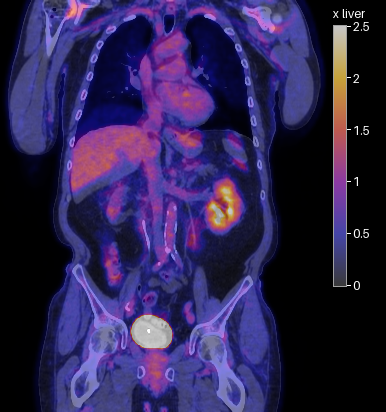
[18F]FDG PET/CT, coronal reformat; fused image.
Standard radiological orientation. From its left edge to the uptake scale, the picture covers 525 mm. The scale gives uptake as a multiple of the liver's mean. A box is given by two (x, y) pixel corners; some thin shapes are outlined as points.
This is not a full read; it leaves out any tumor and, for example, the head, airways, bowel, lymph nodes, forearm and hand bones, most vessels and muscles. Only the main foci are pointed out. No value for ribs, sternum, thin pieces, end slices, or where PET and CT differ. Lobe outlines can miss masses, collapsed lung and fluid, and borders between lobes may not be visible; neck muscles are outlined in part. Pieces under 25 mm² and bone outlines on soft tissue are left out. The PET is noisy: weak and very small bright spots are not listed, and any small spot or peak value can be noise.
The plane lies in the middle of the trunk.
Left adrenal gland at (186, 176)-(195, 187). Urinary bladder, (134, 321)-(166, 346), peak over 2.5 x liver, where the scale ends. Left kidney, (204, 179)-(242, 234), mean uptake 1.6 times the liver's. The right kidney is at (107, 186)-(128, 225). Liver, (71, 125)-(142, 203) and (155, 141)-(160, 156), mean uptake on this slice 1.1 times the whole liver's mean. Left lower lobe (198, 103)-(251, 137): mean uptake 0.1 times the liver's. Right lower lobe (74, 106)-(140, 141): mean uptake 0.5 times the liver's. Right middle lobe (84, 81)-(140, 110): mean uptake 0.3 times the liver's. Left upper lobe, (186, 16)-(246, 105), mean uptake 0.3 times the liver's. Right upper lobe (91, 18)-(148, 84): mean uptake 0.3 times the liver's. Pancreas, (193, 164)-(215, 175), mean uptake 0.4 times the liver's. The spleen is at (222, 139)-(246, 163). Stomach, (173, 136)-(201, 157), mean uptake 0.9 times the liver's. Myocardium outline (190, 87) (203, 88) (213, 98) (212, 113) (202, 124) (187, 125) (179, 119) (179, 117) (195, 119) (206, 107) (206, 101) (202, 96) (196, 93) (188, 93) (187, 91): mean uptake 0.7 times the liver's. Left atrium, (156, 84)-(186, 116), mean uptake 1.0 times the liver's. The right atrium is at (147, 98)-(160, 116), mean uptake 1.0 times the liver's. The left ventricle is at (180, 92)-(205, 118), mean uptake 1.1 times the liver's. The aorta is at (155, 38)-(186, 58) and (164, 204)-(176, 248), mean uptake 1.0 times the liver's. The left common iliac artery is at (171, 248)-(183, 266). The left iliac artery is at (184, 302)-(190, 311). The right iliac artery is at outline (166, 249) (170, 249) (170, 251) (163, 264) (159, 269) (152, 270) (153, 265) (165, 257) and (126, 301)-(132, 308). Left iliac vein at (186, 312)-(194, 323). Right iliac vein at (126, 308)-(134, 317). Right common iliac vein: (158, 255)-(160, 259). The inferior vena cava is at (141, 114)-(164, 253), mean uptake 0.9 times the liver's. The portal and splenic vein is at (184, 166)-(192, 171). The pulmonary artery is at (153, 59)-(184, 78), mean uptake 1.0 times the liver's. Left gluteus medius (240, 295)-(264, 342): mean uptake 0.5 times the liver's. Right gluteus medius, (59, 289)-(78, 341), mean uptake 0.5 times the liver's. Left gluteus minimus (229, 299)-(243, 345): mean uptake 0.3 times the liver's. The right gluteus minimus is at (78, 284)-(90, 339), mean uptake 0.4 times the liver's. Left iliopsoas outline (198, 271) (203, 276) (209, 299) (222, 299) (239, 280) (242, 280) (234, 297) (207, 322) (198, 322) (197, 320) (194, 286): mean uptake 0.4 times the liver's. The right iliopsoas is at outline (132, 273) (137, 274) (135, 289) (123, 305) (120, 316) (115, 317) (94, 294) (88, 279) (96, 284) (104, 295) (115, 299) (120, 295) (124, 284), mean uptake 0.5 times the liver's. Left ilium and acetabulum outline (246, 276) (250, 276) (253, 283) (244, 294) (239, 296) (231, 309) (224, 323) (223, 336) (218, 338) (209, 336) (204, 341) (196, 341) (193, 354) (190, 354) (191, 331) (196, 325) (213, 320) (225, 305) (235, 297): mean uptake 0.6 times the liver's. Left pubic bone (166, 367)-(173, 380): mean uptake 0.6 times the liver's. Right ilium and acetabulum outline (77, 264) (81, 265) (84, 278) (102, 307) (110, 315) (125, 323) (127, 330) (125, 348) (121, 348) (121, 342) (117, 335) (113, 335) (107, 330) (97, 330) (94, 326) (94, 312) (91, 308) (90, 299) (83, 286) (73, 275) (73, 267): mean uptake 0.6 times the liver's. Right inferior pubic (ischiopubic) ramus at (138, 365)-(145, 377). Left femur (198, 336)-(244, 411): mean uptake 0.4 times the liver's. Right femur (71, 328)-(117, 407): mean uptake 0.4 times the liver's. The left humerus is at (272, 13)-(280, 24). Right humerus (43, 0)-(77, 55): mean uptake 0.5 times the liver's. The left scapula is at (243, 6)-(274, 31), mean uptake 0.8 times the liver's. Right scapula, (74, 0)-(99, 22), mean uptake 0.8 times the liver's. Right ribs: (123, 16)-(135, 21) and (107, 26)-(115, 33) and (97, 41)-(102, 49) and (91, 54)-(96, 62) and (87, 72)-(92, 80) and (81, 89)-(86, 99) and (75, 110)-(81, 119) and (70, 138)-(73, 146) and (67, 161)-(71, 169). Left ribs at (204, 15)-(215, 20) and (225, 29)-(234, 34) and (235, 44)-(241, 52) and (242, 60)-(247, 66) and (245, 78)-(250, 84) and (248, 97)-(253, 106) and (251, 116)-(255, 125) and (254, 136)-(257, 146) and (257, 160)-(261, 169) and (260, 191)-(264, 200).
Increased uptake in or close to the left kidney lies at (210, 204)-(224, 223), (221, 188)-(232, 201) and (227, 205)-(232, 216); brightest of these: peak over 2.5 x liver, where the scale ends. The bladder's uptake reaches beyond its CT outline.